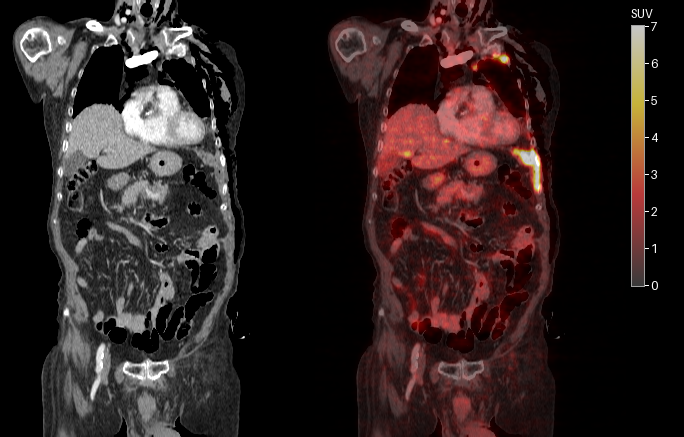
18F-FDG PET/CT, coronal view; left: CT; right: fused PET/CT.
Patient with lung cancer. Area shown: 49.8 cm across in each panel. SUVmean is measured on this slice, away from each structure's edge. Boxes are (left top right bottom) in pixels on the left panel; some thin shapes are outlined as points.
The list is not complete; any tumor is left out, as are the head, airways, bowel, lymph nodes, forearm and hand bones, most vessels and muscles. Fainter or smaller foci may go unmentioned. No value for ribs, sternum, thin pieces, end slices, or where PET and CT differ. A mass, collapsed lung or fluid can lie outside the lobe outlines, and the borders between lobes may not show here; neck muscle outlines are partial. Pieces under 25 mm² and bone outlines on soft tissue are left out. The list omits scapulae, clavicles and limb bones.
The plane lies in the front part of the trunk.
On this slice:
Gallbladder: (63 152 85 175); SUVmean 2.1, similar to the liver
Liver: (65 105 155 168); SUVmean 2.1
Right middle lobe: (73 90 121 117); SUVmean 0.5, well below the liver
Left upper lobe: (163 60 209 115); SUVmean 0.6, well below the liver
Right upper lobe: (77 47 127 93) and (127 71 134 80); SUVmean 0.5, well below the liver
Pancreas: (119 180 167 209); SUVmean 1.9, similar to the liver
Stomach: (149 152 180 175) and (114 173 129 185); SUVmean 2.3, similar to the liver
Myocardium: (166 109 205 145); SUVmean 1.8, similar to the liver
Right atrium: (121 101 141 134); SUVmean 1.6, below the liver
Left ventricle: (178 116 200 140); SUVmean 2.0, similar to the liver
Right ventricle: (135 92 180 145); SUVmean 1.8, similar to the liver
Right iliac or femoral artery: (96 345 103 372)
Right iliac or femoral vein: (102 353 109 374); SUVmean 0.9, below the liver
Portal and splenic vein: (103 148 109 153)
Pulmonary artery: (158 86 169 91)
Right iliopsoas: (70 338 88 359)
Left hip bone: (147 360 167 380); SUVmean 0.5
Right hip bone: (123 362 144 378) and (65 309 67 314); SUVmean 0.4
Right ribs: (104 36 116 46) and (92 45 97 52) and (79 69 83 76) and (71 88 76 97) and (68 109 72 115) and (65 124 70 132) and (63 141 67 151) and (58 169 61 177) and (57 193 61 200)
Left ribs: (179 43 185 57) and (191 58 195 65) and (202 79 205 87) and (210 101 212 108) and (211 120 214 128) and (215 139 219 145) and (220 156 224 166) and (223 186 226 194) and (223 204 226 207)
An area of increased uptake lies in the lower chest or upper abdomen, left of the midline, covering (198 148 224 190); peak above SUV 7, the top of the scale. There is a focus of increased uptake in the chest, left of the midline, next to the left upper lobe and a left rib (peak above SUV 7, the top of the scale), at (177 54 193 63). There is a focus of increased uptake in the chest, left of the midline, next to the left upper lobe (peak SUV 3.9 in this picture), at (157 66 162 68).